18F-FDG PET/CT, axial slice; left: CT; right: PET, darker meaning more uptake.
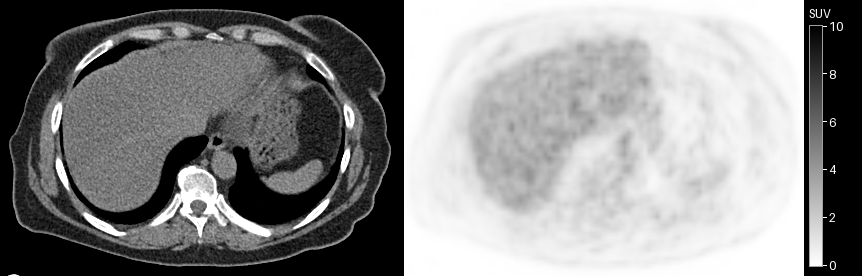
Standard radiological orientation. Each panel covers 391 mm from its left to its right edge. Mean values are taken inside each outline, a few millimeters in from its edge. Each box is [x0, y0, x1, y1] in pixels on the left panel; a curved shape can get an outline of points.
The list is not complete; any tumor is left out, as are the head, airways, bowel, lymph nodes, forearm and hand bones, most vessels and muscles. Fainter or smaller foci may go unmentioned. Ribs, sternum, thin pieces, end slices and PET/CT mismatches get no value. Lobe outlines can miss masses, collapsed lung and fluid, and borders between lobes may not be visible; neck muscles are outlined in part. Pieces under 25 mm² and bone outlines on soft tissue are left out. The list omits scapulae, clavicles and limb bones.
Level of the lung bases and upper abdomen.
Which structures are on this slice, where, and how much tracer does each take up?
Anatomy and uptake:
Liver: [62, 41, 259, 210]; SUVmean 3.0
Left lower lobe: outline 342,145 343,154 332,186 304,214 283,223 264,224 239,214 231,204 230,188 237,175 236,148 246,151 250,170 260,184 274,195 292,198 320,185 333,172; SUVmean 1.1, well below the liver
Right lower lobe: outline 199,136 207,139 203,149 176,170 169,198 156,214 146,220 114,223 97,214 74,192 73,185 79,195 97,210 108,213 138,210 159,189 171,153 182,142; SUVmean 1.0, well below the liver
Right middle lobe: outline 123,42 133,42 138,46 125,50 113,60 93,67 79,78 83,68
Left upper lobe: [310, 68, 321, 80]
Spleen: [260, 159, 323, 194]; SUVmean 1.7, below the liver
Stomach: [247, 85, 301, 169]; SUVmean 0.8, well below the liver
Aorta: [211, 150, 236, 178]; SUVmean 2.4, below the liver
Inferior vena cava: [179, 115, 206, 137]; SUVmean 2.6, similar to the liver
Left deep back muscles: [204, 221, 253, 247]; SUVmean 0.8
Right deep back muscles: [144, 219, 195, 244]; SUVmean 1.0
Vertebrae (parts of two levels): [179, 167, 227, 224] and [187, 215, 206, 235]; SUVmean 1.9
Right ribs: [77, 41, 112, 67] and [53, 102, 61, 130] and [56, 158, 67, 187] and [149, 194, 181, 226] and [83, 213, 124, 235]
Left ribs: [307, 53, 332, 77] and [344, 104, 353, 126] and [342, 148, 349, 170] and outline 219,195 236,215 251,224 270,230 270,234 257,234 228,218 217,206 and [294, 199, 329, 227]